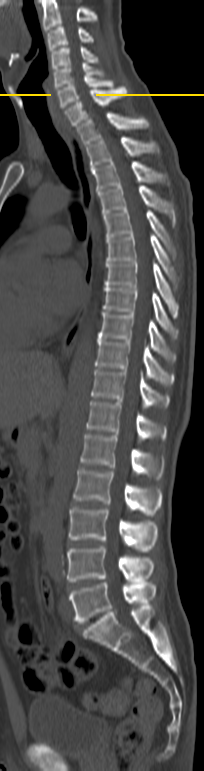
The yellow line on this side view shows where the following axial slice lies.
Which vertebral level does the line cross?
The slice is at C6.
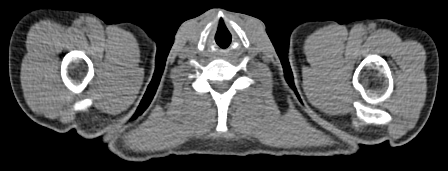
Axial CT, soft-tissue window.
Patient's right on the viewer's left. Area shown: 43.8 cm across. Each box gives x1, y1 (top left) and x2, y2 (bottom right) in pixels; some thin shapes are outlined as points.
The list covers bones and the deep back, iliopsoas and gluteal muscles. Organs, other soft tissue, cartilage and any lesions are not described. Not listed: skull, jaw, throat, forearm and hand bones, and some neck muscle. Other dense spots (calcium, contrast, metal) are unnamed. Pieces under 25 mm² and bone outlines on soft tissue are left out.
The C6 vertebra is at x1=191 y1=58 x2=246 y2=80 and x1=192 y1=82 x2=208 y2=90. Part of C7: outline 244,76 253,83 234,88 234,94 225,110 226,129 218,131 218,105 209,88 223,95 237,79 and x1=197 y1=81 x2=208 y2=86. Left humerus: x1=352 y1=54 x2=392 y2=106. The right humerus is at x1=61 y1=50 x2=93 y2=93. Left scapula at x1=355 y1=102 x2=390 y2=124. Right scapula: x1=73 y1=100 x2=90 y2=110. Left deep back muscles (part) at x1=231 y1=99 x2=257 y2=131. Right deep back muscles (part) at x1=186 y1=99 x2=213 y2=129.